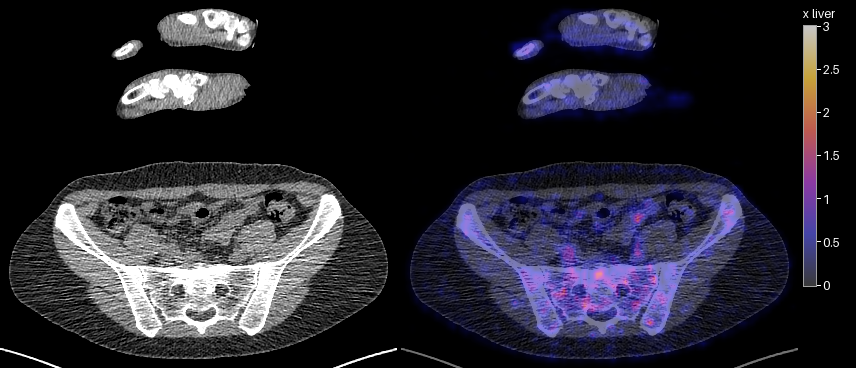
PET/CT with FDG, transverse slice; CT on the left, PET fused with CT on the right.
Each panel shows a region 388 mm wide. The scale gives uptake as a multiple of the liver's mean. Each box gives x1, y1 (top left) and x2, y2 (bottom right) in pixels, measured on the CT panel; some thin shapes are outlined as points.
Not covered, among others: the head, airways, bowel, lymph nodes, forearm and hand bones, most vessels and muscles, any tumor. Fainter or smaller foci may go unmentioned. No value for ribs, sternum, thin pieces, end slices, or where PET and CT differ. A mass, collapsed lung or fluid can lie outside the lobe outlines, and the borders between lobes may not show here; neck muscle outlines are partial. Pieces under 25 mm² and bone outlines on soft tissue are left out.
The slice passes through the pelvis.
Right iliac artery at x1=160 y1=236 x2=165 y2=247. The left iliac vein is at x1=231 y1=248 x2=245 y2=261. Right iliac vein: x1=160 y1=246 x2=170 y2=256. Left paraspinal muscles: x1=210 y1=322 x2=235 y2=335. Right paraspinal muscles, x1=166 y1=322 x2=196 y2=336, about 0.2 x liver. Left gluteus maximus outline 302,290 306,290 306,295 298,306 284,318 274,322 271,319 274,311: about 0.2 x liver. Right gluteus maximus x1=86 y1=288 x2=132 y2=326: about 0.2 x liver. Left gluteus medius outline 336,225 339,225 339,241 326,264 295,295 286,301 277,301 277,290 288,266: about 0.2 x liver. The right gluteus medius is at outline 57,236 64,237 104,265 121,285 124,299 116,298 77,275 60,256 54,241, about 0.2 x liver. The left iliopsoas muscle is at x1=239 y1=211 x2=315 y2=258, about 0.2 x liver. The right iliopsoas muscle is at x1=85 y1=223 x2=159 y2=262, about 0.2 x liver. Left iliac bone outline 323,194 335,197 339,218 329,232 284,266 264,324 258,332 250,335 240,327 239,320 259,284 260,263 282,259 307,236: about 0.6 x liver. Right iliac bone outline 63,203 72,203 79,222 100,250 123,265 141,266 142,289 161,323 155,335 148,336 136,326 136,317 116,271 57,229 57,211: about 0.6 x liver. Sacrum x1=142 y1=263 x2=258 y2=333: about 0.8 x liver.